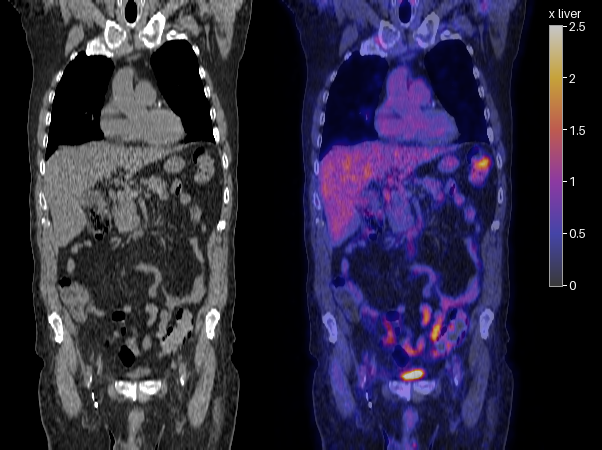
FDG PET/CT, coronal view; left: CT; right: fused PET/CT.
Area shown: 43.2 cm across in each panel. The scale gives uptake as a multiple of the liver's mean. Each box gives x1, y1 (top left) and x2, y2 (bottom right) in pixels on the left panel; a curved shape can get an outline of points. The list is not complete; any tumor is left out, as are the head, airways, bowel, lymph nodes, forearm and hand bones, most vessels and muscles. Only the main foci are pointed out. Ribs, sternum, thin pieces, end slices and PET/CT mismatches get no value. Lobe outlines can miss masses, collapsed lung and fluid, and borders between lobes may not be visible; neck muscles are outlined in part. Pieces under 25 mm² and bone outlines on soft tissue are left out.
The plane lies in the middle of the trunk.
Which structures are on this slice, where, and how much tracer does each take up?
Urinary bladder at x1=128 y1=372 x2=147 y2=377. Gallbladder, x1=80 y1=191 x2=99 y2=205, mean uptake 0.8 times the liver's. Liver, x1=45 y1=141 x2=169 y2=246, here 1.0 times the whole liver's mean. Left lower lobe: x1=192 y1=134 x2=213 y2=140. The right middle lobe is at x1=46 y1=97 x2=103 y2=155, mean uptake 0.2 times the liver's. Left upper lobe x1=151 y1=41 x2=213 y2=140: mean uptake 0.2 times the liver's. Right upper lobe, x1=56 y1=53 x2=112 y2=99, mean uptake 0.2 times the liver's. Pancreas, x1=112 y1=191 x2=138 y2=233 and x1=144 y1=175 x2=166 y2=193, mean uptake 0.6 times the liver's. Stomach x1=163 y1=156 x2=183 y2=174: mean uptake 0.8 times the liver's. Left thyroid lobe: x1=130 y1=19 x2=140 y2=27. Right thyroid lobe: x1=116 y1=9 x2=129 y2=30. Myocardium, outline 151,106 165,106 166,109 173,109 174,112 177,112 177,115 182,119 184,128 183,136 179,143 174,143 173,146 151,146 150,143 143,143 140,140 136,125 141,125 145,133 151,137 151,140 159,141 160,144 172,141 173,137 178,133 178,125 173,116 149,115 147,109 150,109, mean uptake 0.5 times the liver's. The right atrium is at x1=100 y1=100 x2=131 y2=140, mean uptake 0.8 times the liver's. The left ventricle is at x1=137 y1=112 x2=177 y2=143, mean uptake 0.7 times the liver's. The right ventricle is at x1=130 y1=122 x2=139 y2=140. Aorta, x1=113 y1=69 x2=141 y2=118, mean uptake 0.7 times the liver's. Left external iliac or femoral artery at x1=179 y1=366 x2=186 y2=383. The right external iliac or femoral artery is at x1=86 y1=369 x2=90 y2=383. The portal and splenic vein is at x1=124 y1=187 x2=142 y2=196 and x1=105 y1=175 x2=111 y2=180 and x1=144 y1=194 x2=150 y2=196. Pulmonary artery x1=135 y1=81 x2=155 y2=105: mean uptake 0.8 times the liver's. The left iliopsoas is at x1=196 y1=328 x2=208 y2=371. Right iliopsoas at x1=62 y1=341 x2=76 y2=371. Left ilium, x1=206 y1=309 x2=219 y2=336, mean uptake 0.4 times the liver's. The left pubic bone is at x1=140 y1=381 x2=160 y2=393, mean uptake 0.5 times the liver's. Right pubic bone near the pubic tubercle at x1=115 y1=381 x2=135 y2=399. Right ilium x1=49 y1=312 x2=62 y2=343: mean uptake 0.5 times the liver's. Left clavicle, x1=139 y1=12 x2=164 y2=49, mean uptake 0.3 times the liver's. Right clavicle x1=105 y1=22 x2=125 y2=49: mean uptake 0.5 times the liver's. The right ribs are at x1=89 y1=44 x2=98 y2=49 and x1=70 y1=53 x2=76 y2=58 and x1=56 y1=72 x2=62 y2=80 and x1=49 y1=94 x2=53 y2=102 and x1=46 y1=112 x2=49 y2=124 and x1=43 y1=134 x2=47 y2=146 and x1=40 y1=159 x2=43 y2=174 and x1=40 y1=194 x2=46 y2=208. Left ribs: x1=168 y1=31 x2=187 y2=40 and x1=193 y1=47 x2=198 y2=55 and x1=199 y1=69 x2=204 y2=77 and x1=204 y1=87 x2=209 y2=96 and x1=210 y1=109 x2=214 y2=118 and x1=213 y1=128 x2=218 y2=140 and x1=223 y1=156 x2=227 y2=168 and x1=224 y1=187 x2=228 y2=202 and x1=218 y1=222 x2=224 y2=227.